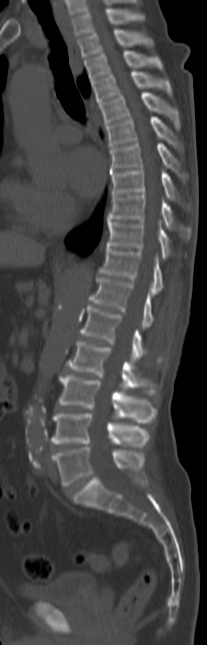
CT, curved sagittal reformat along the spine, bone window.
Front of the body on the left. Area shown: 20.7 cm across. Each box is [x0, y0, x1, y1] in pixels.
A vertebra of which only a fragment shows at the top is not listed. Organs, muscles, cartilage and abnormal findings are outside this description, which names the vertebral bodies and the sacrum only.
Vertebral levels from the top down:
- C7: [68, 0, 85, 12] (cut by the top edge)
- T1: [72, 15, 93, 32]
- T2: [80, 36, 100, 55]
- T3: [86, 57, 109, 77]
- T4: [92, 78, 118, 99]
- T5: [101, 99, 127, 120]
- T6: [108, 122, 135, 143]
- T7: [111, 146, 141, 167]
- T8: [113, 171, 144, 194]
- T9: [113, 198, 144, 218]
- T10: [110, 225, 144, 248]
- T11: [104, 252, 141, 278]
- T12: [93, 279, 132, 307]
- L1: [84, 309, 119, 338]
- L2: [71, 342, 107, 371]
- L3: [61, 376, 99, 407]
- L4: [55, 414, 90, 442]
- L5: [55, 447, 91, 483]
- Sacrum and coccyx: [72, 477, 183, 626]